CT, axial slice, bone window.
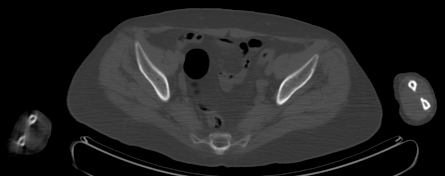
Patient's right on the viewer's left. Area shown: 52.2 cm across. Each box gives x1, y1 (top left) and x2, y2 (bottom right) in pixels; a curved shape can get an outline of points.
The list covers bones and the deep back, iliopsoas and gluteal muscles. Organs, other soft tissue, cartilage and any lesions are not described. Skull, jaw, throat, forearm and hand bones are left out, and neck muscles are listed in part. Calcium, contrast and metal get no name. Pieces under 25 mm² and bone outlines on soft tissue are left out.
Pelvis.
On this slice:
Left ilium: outline 314,55 318,55 318,58 309,79 286,101 278,104 276,97 281,83
Right ilium: outline 135,42 164,74 169,90 166,101 158,96 141,72 136,58
Sacrum: x1=190 y1=133 x2=249 y2=154
Left gluteus maximus: outline 323,111 333,113 332,118 324,124 289,131 258,147 250,145 254,136 282,119
Right gluteus maximus: outline 107,91 170,120 187,134 191,143 184,144 161,128 132,118 107,99
Left gluteus medius: x1=286 y1=60 x2=347 y2=113
Right gluteus medius: outline 114,44 120,47 119,70 152,104 123,95 103,84 102,63
Left gluteus minimus: outline 328,56 331,56 334,61 323,79 305,92 295,95 313,77 321,61
Right gluteus minimus: outline 125,41 131,47 136,68 151,86 153,95 145,91 124,68 122,50
Left iliopsoas: x1=272 y1=42 x2=322 y2=76
Right iliopsoas: x1=136 y1=33 x2=177 y2=73